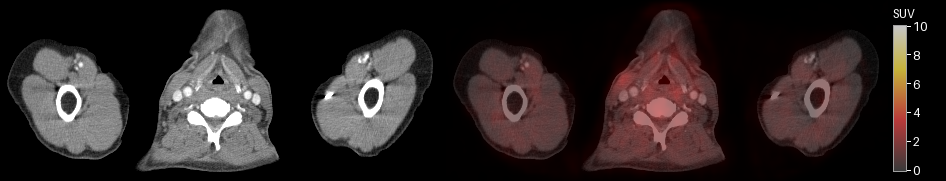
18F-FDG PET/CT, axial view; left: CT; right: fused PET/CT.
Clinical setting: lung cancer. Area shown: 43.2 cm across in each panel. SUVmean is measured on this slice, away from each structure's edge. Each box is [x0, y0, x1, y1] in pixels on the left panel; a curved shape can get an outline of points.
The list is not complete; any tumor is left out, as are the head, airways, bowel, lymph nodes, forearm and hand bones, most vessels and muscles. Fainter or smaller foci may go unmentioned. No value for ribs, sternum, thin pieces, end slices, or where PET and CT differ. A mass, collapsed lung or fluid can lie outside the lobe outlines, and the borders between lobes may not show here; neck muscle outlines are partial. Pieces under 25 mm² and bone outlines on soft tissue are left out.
The slice passes through the middle of the neck.
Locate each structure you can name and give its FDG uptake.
Left humerus, [358, 79, 383, 117], SUVmean about 0.8. The right humerus is at [56, 85, 80, 122], SUVmean about 0.6. The cervical vertebrae (parts of two levels) are at [202, 98, 229, 115] and [188, 112, 205, 125] and [225, 112, 241, 123] and [188, 118, 198, 123] and [205, 119, 241, 149], SUVmean about 2.0.